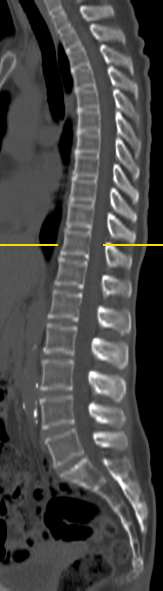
Sagittal CT along the spine; the yellow line, broken over the vertebra, marks the level of the next picture.
Level: T11.
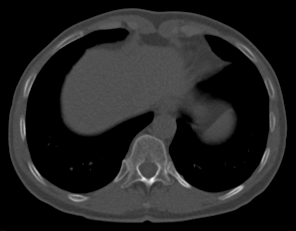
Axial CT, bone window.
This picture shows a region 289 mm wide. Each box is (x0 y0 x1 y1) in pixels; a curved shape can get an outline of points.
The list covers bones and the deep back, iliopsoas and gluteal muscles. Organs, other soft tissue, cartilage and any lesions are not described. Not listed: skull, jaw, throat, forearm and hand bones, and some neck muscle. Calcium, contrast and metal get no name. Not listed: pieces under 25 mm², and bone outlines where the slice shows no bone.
Structures:
- T11: (121 135 173 188)
- Left rib 6: (238 44 257 62)
- Left rib 7: (265 80 273 99)
- Left rib 8: (270 113 273 131)
- Left rib 9: (258 149 269 172)
- Left rib 10: (219 186 243 199)
- Left rib 11: (168 163 190 187)
- Right rib 6: (54 32 81 49)
- Right rib 7: (24 75 35 97)
- Right rib 8: (20 118 24 140)
- Right rib 9: (28 163 46 185)
- Right rib 10: (68 195 87 200)
- Right rib 11: (114 160 129 181)
- Left paraspinal muscles: (153 186 204 209)
- Right paraspinal muscles: (94 186 143 209)